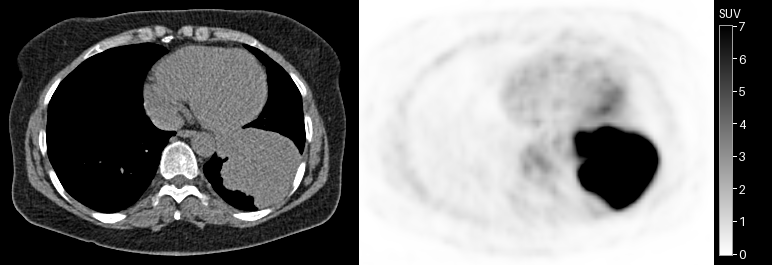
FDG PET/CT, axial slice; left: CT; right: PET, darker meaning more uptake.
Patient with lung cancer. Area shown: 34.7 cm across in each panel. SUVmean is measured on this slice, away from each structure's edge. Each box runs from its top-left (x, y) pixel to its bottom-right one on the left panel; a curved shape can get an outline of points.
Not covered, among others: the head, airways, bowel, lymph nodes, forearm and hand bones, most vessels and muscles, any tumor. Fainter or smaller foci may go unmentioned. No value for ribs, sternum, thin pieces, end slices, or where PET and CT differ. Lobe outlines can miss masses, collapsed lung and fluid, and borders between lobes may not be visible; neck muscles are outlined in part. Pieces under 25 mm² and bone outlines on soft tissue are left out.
Thoracic level.
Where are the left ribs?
At (291, 75) to (305, 96) and (304, 117) to (311, 141) and (291, 165) to (303, 193) and (234, 211) to (268, 219).
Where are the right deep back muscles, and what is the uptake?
At (134, 199) to (173, 224); SUVmean 0.8.
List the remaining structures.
Left upper lobe: (246, 46) to (305, 147); SUVmean 0.5
Right ventricle: (158, 46) to (233, 98); SUVmean 1.5
Right ribs: (84, 48) to (97, 58) and (44, 82) to (59, 104) and (40, 132) to (45, 154) and (50, 172) to (68, 201) and (94, 214) to (125, 222)
Vertebrae (parts of two levels): (161, 142) to (196, 178) and (152, 186) to (208, 205) and (175, 211) to (179, 218); SUVmean 2.3
Left ventricle: (200, 57) to (260, 121); SUVmean 2.1
Left lower lobe: outline (221, 152) (232, 157) (220, 170) (223, 184) (260, 207) (254, 210) (234, 207) (212, 187) (203, 168) (212, 155) and (264, 128) to (302, 164) and (275, 171) to (294, 199)
Aorta: (192, 132) to (216, 156); SUVmean 2.0
Right atrium: (143, 77) to (186, 124); SUVmean 1.6
Myocardium: outline (234, 49) (250, 52) (265, 69) (267, 99) (251, 121) (231, 130) (215, 130) (198, 118) (191, 97) (207, 71); SUVmean 2.0
Inferior vena cava: (151, 115) to (183, 130)
Right lower lobe: (46, 89) to (174, 211); SUVmean 0.5
Left deep back muscles: (183, 199) to (225, 222); SUVmean 0.9
Right middle lobe: (49, 43) to (165, 105); SUVmean 0.3
Increased uptake in the chest, left of the midline, next to the left lower lobe and the left upper lobe covers (214, 126) to (301, 211) (peak above SUV 7, the top of the scale).